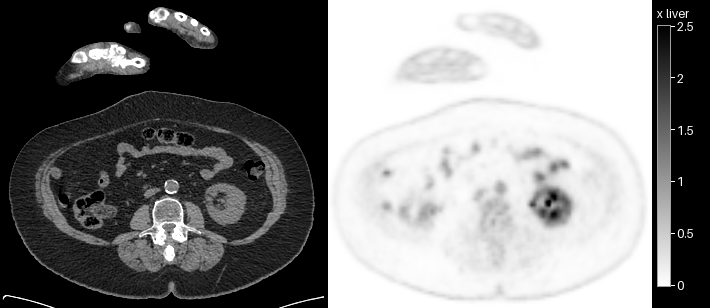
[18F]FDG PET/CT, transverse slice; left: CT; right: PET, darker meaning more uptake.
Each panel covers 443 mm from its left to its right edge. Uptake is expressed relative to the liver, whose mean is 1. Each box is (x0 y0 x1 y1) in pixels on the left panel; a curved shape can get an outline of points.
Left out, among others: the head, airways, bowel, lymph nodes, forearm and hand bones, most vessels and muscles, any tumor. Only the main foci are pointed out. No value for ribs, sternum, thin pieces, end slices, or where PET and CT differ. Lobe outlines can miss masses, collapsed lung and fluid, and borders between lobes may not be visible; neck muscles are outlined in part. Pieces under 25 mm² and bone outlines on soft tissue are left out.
Abdomen.
| Structure | Location | Uptake |
|---|---|---|
| left kidney | (207 184 245 224) | mean uptake 1.4 times the liver's |
| aorta | (164 181 178 193) | mean uptake 0.7 times the liver's |
| inferior vena cava | (145 189 156 196) | - |
| left deep back muscles | (176 236 220 269) | mean uptake 0.2 times the liver's |
| right deep back muscles | (120 238 163 270) | mean uptake 0.2 times the liver's |
| left psoas | (185 202 203 227) | mean uptake 0.2 times the liver's |
| right psoas | (132 205 149 228) | mean uptake 0.2 times the liver's |
| vertebrae (parts of two levels) | (139 198 199 243) and (172 232 181 240) and (159 233 165 244) and (164 246 174 260) | mean uptake 0.5 times the liver's |
On PET there is increased uptake at (218 193 228 205) and (223 211 228 217), in or next to the left kidney (brightest of these: peak above 2.5 times the liver's mean, the top of the scale).